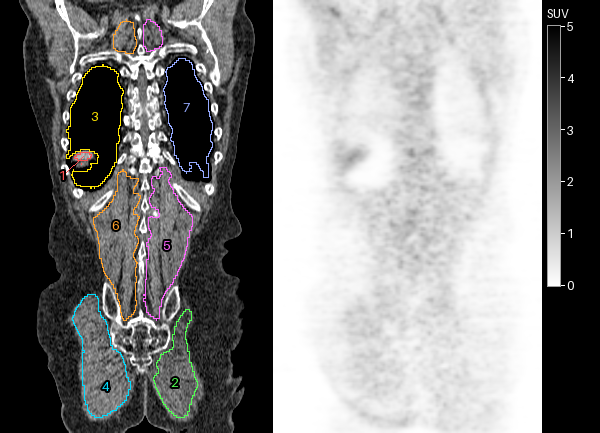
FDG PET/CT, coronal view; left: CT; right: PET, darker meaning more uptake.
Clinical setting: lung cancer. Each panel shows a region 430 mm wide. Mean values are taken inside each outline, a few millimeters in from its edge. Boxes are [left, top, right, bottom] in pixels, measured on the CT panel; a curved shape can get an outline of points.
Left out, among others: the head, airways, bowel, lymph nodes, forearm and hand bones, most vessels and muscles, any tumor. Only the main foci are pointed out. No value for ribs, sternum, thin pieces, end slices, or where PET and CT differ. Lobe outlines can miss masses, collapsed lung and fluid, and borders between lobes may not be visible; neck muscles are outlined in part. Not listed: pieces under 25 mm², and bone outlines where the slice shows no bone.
The plane lies in the back part of the trunk.
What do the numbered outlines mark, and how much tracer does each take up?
1: liver
2: left gluteus maximus, SUVmean about 0.6
3: right lower lobe, SUVmean about 0.4
4: right gluteus maximus, SUVmean about 0.7
5: left deep back muscles, SUVmean about 0.8
6: right deep back muscles, SUVmean about 0.8
7: left lower lobe, SUVmean about 0.2
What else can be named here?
Left ilium: [162, 287, 178, 320]; SUVmean about 0.9
Right ilium: [102, 283, 118, 318]; SUVmean about 0.9
Sacrum and coccyx: [110, 309, 169, 370]; SUVmean about 0.5
Left scapula: outline 204,0 212,0 200,21 200,25 210,43 211,50 216,56 219,75 217,83 213,83 210,80 210,73 215,66 215,60 212,54 207,51 206,43 201,36 201,30 196,25 179,27 174,23 179,21 189,22 196,19 203,8
Right scapula: outline 54,0 63,0 65,12 69,23 76,32 78,32 82,36 85,36 86,34 95,34 95,36 91,36 90,38 88,36 84,36 83,38 82,36 78,37 76,43 77,48 75,61 73,64 72,72 70,72 70,67 74,61 75,55 74,39 66,22 62,20 56,8; SUVmean about 1.6
Vertebrae (parts of 16 levels): [135, 15, 138, 20] and [137, 28, 140, 38] and [137, 45, 144, 53] and [119, 49, 161, 68] and [131, 67, 137, 78] and [145, 67, 154, 78] and [146, 86, 153, 102] and [131, 88, 137, 102] and [146, 103, 155, 117] and [132, 105, 141, 117] and [134, 120, 139, 128] and [148, 120, 154, 130] and [129, 133, 142, 155] and [148, 133, 159, 156] and [125, 156, 134, 164] and [153, 156, 163, 162] and [139, 159, 150, 171] and [155, 169, 158, 173] and [141, 176, 148, 188] and [141, 195, 147, 211] and [140, 217, 145, 231] and [138, 242, 145, 260] and [139, 261, 142, 278] and [137, 279, 142, 290]; SUVmean about 1.0
Right ribs: [80, 52, 119, 65] and [120, 67, 128, 76] and [72, 73, 81, 83] and [127, 84, 131, 95] and [66, 90, 74, 100] and [63, 112, 69, 123] and [124, 116, 131, 125] and [124, 133, 130, 140] and [61, 139, 67, 151] and [117, 154, 125, 164] and [61, 165, 67, 173] and [73, 187, 81, 196] and outline 109,191 109,196 101,204 100,207 97,207 96,209 91,209 91,206 98,201 105,193 108,193
Left ribs: [162, 43, 195, 55] and [195, 64, 204, 72] and [155, 67, 163, 76] and [153, 82, 158, 93] and [204, 82, 211, 93] and [156, 101, 158, 106] and [211, 103, 216, 115] and [156, 116, 160, 125] and [214, 127, 220, 140] and [158, 133, 165, 140] and [214, 152, 220, 164] and [163, 152, 173, 164] and [205, 184, 212, 192] and outline 174,184 181,187 190,197 192,197 192,200 198,204 198,209 188,205 179,194 178,189 174,186